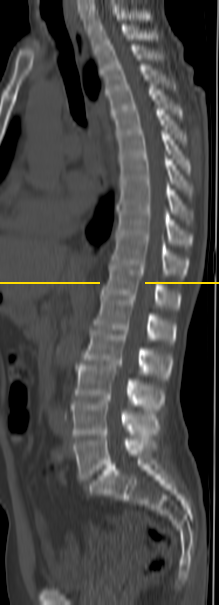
Sagittal CT along the spine; the yellow line, broken over the vertebra, marks the level of the next picture.
Level: T12.
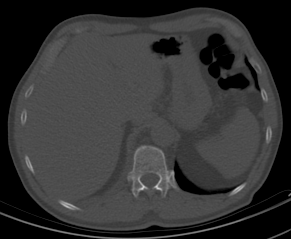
Axial CT, bone window.
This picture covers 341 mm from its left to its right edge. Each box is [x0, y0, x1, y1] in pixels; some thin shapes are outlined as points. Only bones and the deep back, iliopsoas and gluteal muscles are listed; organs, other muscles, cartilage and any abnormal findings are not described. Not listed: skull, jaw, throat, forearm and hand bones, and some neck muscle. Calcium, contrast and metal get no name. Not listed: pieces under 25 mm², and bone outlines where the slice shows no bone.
| Structure | Location |
|---|---|
| T12 vertebra | [131, 146, 168, 197] |
| left 8th rib | [250, 60, 260, 73] |
| left 9th rib | [261, 89, 267, 101] |
| left 10th rib | [266, 127, 271, 143] |
| left 11th rib | [229, 184, 245, 195] |
| left 12th rib | [168, 172, 178, 189] |
| right 8th rib | [25, 85, 32, 97] |
| right 9th rib | [21, 110, 25, 124] |
| right 10th rib | [25, 156, 33, 172] |
| right 11th rib | [59, 201, 79, 210] |
| left deep back muscles | [156, 193, 216, 216] |
| right deep back muscles | [95, 194, 146, 219] |